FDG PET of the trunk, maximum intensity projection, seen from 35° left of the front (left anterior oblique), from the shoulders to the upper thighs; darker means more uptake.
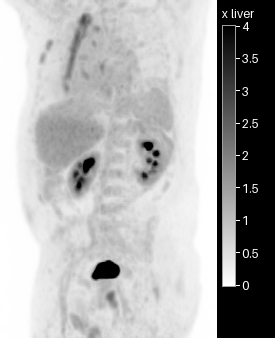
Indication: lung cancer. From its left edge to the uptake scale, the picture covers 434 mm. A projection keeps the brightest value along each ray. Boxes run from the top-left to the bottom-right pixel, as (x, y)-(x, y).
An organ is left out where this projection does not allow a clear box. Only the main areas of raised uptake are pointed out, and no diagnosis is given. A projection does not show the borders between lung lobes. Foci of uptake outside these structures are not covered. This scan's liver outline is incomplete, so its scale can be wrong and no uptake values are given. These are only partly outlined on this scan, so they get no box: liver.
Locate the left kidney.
At (130, 134)-(168, 188).
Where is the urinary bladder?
At (89, 259)-(122, 283).
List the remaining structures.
Right kidney: (66, 149)-(101, 198)